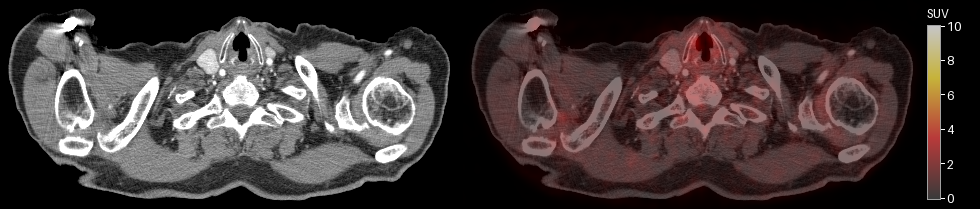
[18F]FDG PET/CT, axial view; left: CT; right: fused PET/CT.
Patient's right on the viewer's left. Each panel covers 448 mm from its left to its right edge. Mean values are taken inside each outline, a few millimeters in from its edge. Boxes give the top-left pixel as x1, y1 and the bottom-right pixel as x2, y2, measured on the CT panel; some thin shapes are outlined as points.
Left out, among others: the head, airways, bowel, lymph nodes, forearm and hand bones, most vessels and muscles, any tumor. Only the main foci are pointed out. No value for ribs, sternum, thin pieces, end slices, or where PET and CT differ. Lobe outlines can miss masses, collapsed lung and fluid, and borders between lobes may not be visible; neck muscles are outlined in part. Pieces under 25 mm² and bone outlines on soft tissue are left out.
The slice passes through the thoracic inlet.
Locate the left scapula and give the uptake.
At x1=334 y1=100 x2=372 y2=133 and x1=376 y1=144 x2=405 y2=162; mean SUV 0.8.
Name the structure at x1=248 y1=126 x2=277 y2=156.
Left paraspinal muscles, mean SUV 0.8.
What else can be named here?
Right humerus: x1=54 y1=69 x2=93 y2=134; mean SUV 0.5
Right clavicle: outline 155,76 158,88 137,131 117,149 102,148 98,134 124,119 135,98; mean SUV 0.8
Left clavicle: x1=295 y1=55 x2=319 y2=103 and x1=326 y1=121 x2=338 y2=132; mean SUV 0.6
Right ribs: x1=176 y1=92 x2=193 y2=102 and outline 215,94 221,102 216,112 199,117 187,128 174,126 174,121 182,115 208,105
Right scapula: x1=59 y1=132 x2=92 y2=157; mean SUV 0.9
Vertebrae (parts of two levels): x1=224 y1=77 x2=258 y2=105 and outline 259,107 281,121 280,125 273,126 268,125 267,123 256,123 251,119 249,125 244,130 243,136 233,125 219,125 214,126 213,128 207,126 207,121 210,118 218,117 224,113 225,109 232,115 236,124 243,126 244,124 250,122 250,115; mean SUV 1.6
Left humerus: x1=363 y1=76 x2=414 y2=134; mean SUV 0.5
Left ribs: x1=283 y1=86 x2=304 y2=99 and x1=266 y1=103 x2=301 y2=122
Right paraspinal muscles: x1=202 y1=127 x2=235 y2=156; mean SUV 0.8